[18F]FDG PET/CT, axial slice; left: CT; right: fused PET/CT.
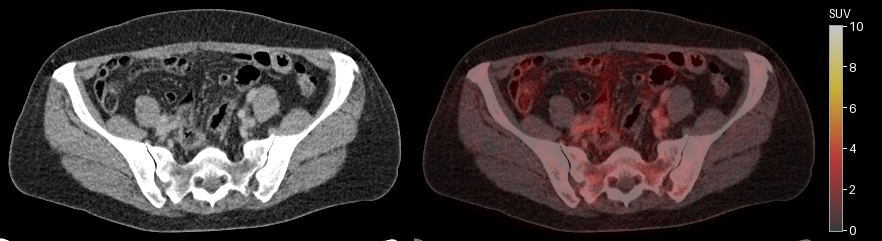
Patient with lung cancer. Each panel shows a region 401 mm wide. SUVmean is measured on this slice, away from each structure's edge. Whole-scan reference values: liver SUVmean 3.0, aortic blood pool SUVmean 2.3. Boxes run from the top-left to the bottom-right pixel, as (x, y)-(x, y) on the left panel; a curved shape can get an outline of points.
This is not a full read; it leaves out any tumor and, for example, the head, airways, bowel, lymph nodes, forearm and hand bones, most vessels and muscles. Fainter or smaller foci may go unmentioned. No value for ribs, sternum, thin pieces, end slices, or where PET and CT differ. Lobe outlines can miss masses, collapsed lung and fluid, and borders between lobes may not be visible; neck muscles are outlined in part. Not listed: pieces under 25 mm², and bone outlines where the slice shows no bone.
Pelvis.
Structures:
- Left iliac artery: (246, 88)-(258, 101)
- Right iliac artery: (160, 114)-(167, 121)
- Left iliac vein: (243, 117)-(256, 128)
- Right iliac vein: (156, 119)-(167, 130)
- Left deep back muscles: (220, 194)-(249, 210); SUVmean 0.8
- Right deep back muscles: (174, 199)-(207, 213); SUVmean 0.8
- Left gluteus maximus: (280, 151)-(344, 196); SUVmean 0.5
- Right gluteus maximus: outline (62, 157) (75, 157) (119, 174) (135, 186) (150, 209) (85, 184) (63, 167); SUVmean 0.5
- Left gluteus medius: outline (356, 86) (362, 91) (362, 107) (353, 135) (341, 144) (298, 164) (291, 164) (297, 146) (339, 112); SUVmean 0.7
- Right gluteus medius: outline (51, 103) (58, 106) (71, 125) (101, 140) (124, 157) (129, 172) (54, 147) (43, 130) (43, 114); SUVmean 0.6
- Right gluteus minimus: outline (59, 88) (64, 89) (73, 112) (86, 126) (92, 129) (92, 132) (86, 132) (68, 118)
- Left iliacus: outline (331, 79) (335, 87) (329, 104) (312, 121) (292, 132) (280, 133) (277, 126) (291, 109) (313, 111) (320, 104); SUVmean 0.6
- Left psoas: (251, 88)-(278, 119); SUVmean 0.7
- Right iliopsoas: (85, 97)-(159, 139); SUVmean 0.7
- Left ilium: outline (331, 51) (350, 57) (356, 65) (349, 93) (335, 110) (320, 119) (296, 143) (278, 187) (269, 199) (262, 201) (254, 195) (260, 185) (257, 173) (268, 161) (274, 137) (299, 133) (333, 99) (336, 68); SUVmean 1.3
- Right ilium: outline (65, 63) (75, 63) (73, 78) (90, 116) (114, 136) (144, 143) (155, 166) (153, 181) (164, 199) (159, 207) (146, 198) (133, 168) (119, 149) (77, 115) (68, 89) (53, 75); SUVmean 1.0
- Sacrum: (150, 139)-(272, 205); SUVmean 1.6